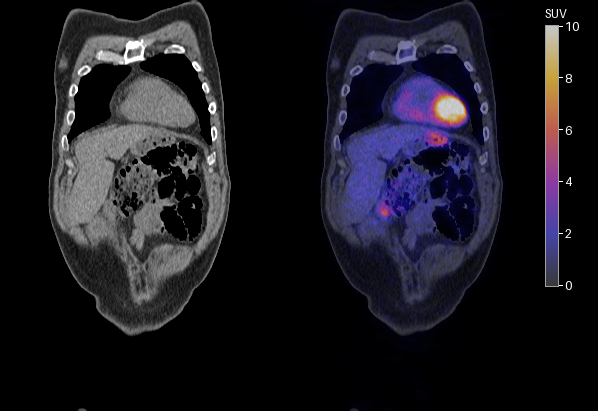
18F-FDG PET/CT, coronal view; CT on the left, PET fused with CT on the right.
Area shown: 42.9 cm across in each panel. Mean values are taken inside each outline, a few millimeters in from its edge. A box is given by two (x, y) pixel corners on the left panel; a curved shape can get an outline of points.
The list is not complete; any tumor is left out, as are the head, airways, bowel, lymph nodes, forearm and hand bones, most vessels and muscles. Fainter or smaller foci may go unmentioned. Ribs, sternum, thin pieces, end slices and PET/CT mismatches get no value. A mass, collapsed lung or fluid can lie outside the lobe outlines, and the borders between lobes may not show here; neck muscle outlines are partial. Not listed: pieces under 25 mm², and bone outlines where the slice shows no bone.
The plane lies in the front part of the trunk.
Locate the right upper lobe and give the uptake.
At (78, 66)-(129, 91); SUVmean 0.4.
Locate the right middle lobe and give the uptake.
At (68, 79)-(120, 140); SUVmean 0.3.
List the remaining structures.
Liver: (65, 124)-(157, 222); SUVmean 1.7
Left ribs: (171, 45)-(183, 52) and (193, 62)-(199, 70) and (202, 83)-(208, 93) and (209, 103)-(214, 113) and (211, 126)-(215, 140) and (212, 152)-(214, 160)
Right ventricle: (120, 77)-(172, 125); SUVmean 2.8
Right ribs: (78, 66)-(89, 74) and (69, 84)-(77, 95) and (67, 111)-(73, 123) and (61, 135)-(67, 147)
Myocardium: (165, 94)-(195, 127); above SUV 10, the top of the scale
Stomach: (130, 129)-(174, 157); SUVmean 3.1
Left ventricle: (177, 105)-(190, 123)
Left upper lobe: outline (158, 54) (182, 54) (196, 71) (197, 80) (209, 113) (210, 142) (201, 134) (200, 118) (186, 92) (172, 80) (140, 67) (141, 62) (145, 62); SUVmean 0.4
Sternum: (124, 41)-(143, 63)
There is increased uptake outside the named organs at (108, 208)-(116, 215) (peak SUV 6.1 in this picture).